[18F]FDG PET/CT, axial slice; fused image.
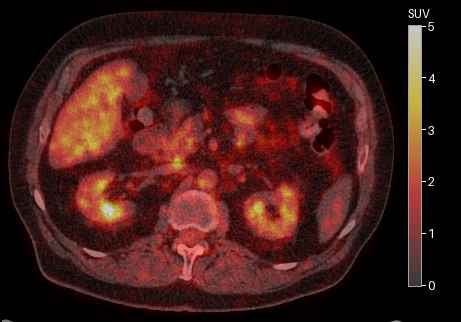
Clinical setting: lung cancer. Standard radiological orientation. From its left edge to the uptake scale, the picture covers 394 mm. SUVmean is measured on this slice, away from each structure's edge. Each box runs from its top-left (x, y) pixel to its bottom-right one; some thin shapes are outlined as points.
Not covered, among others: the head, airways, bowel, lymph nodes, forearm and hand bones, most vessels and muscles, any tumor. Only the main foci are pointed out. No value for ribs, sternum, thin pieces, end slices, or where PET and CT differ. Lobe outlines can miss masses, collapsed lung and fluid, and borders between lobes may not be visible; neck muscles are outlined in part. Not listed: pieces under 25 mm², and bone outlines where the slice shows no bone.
Abdominal level.
| Structure | Location | Uptake |
|---|---|---|
| gallbladder | (126, 72) to (146, 100) | mean SUV 1.0 |
| left kidney | (244, 184) to (297, 239) | mean SUV 2.4 |
| right kidney | (75, 170) to (134, 222) | mean SUV 2.5 |
| liver | (49, 60) to (137, 168) | mean SUV 2.4 |
| pancreas | (160, 115) to (202, 160) | mean SUV 1.9 |
| spleen | (317, 175) to (351, 242) | - |
| stomach with its contents | (170, 101) to (188, 114) | - |
| aorta | (198, 169) to (217, 188) | mean SUV 1.9 |
| IVC | (161, 163) to (182, 174) | - |
| left paraspinal muscles | (195, 252) to (276, 291) | mean SUV 0.9 |
| right paraspinal muscles | (93, 249) to (179, 283) | mean SUV 1.0 |
| left psoas muscle | (220, 209) to (226, 234) | - |
| right psoas muscle | (157, 212) to (165, 231) | - |
| vertebrae (parts of two levels) | (183, 190) to (209, 199) and (174, 224) to (186, 228) and (195, 226) to (208, 231) and (177, 244) to (202, 279) | mean SUV 1.6 |
| right ribs | (40, 127) to (48, 140) and (35, 189) to (43, 208) and (83, 247) to (103, 256) | - |
| left ribs | (358, 148) to (368, 169) and (340, 220) to (354, 237) and (275, 263) to (296, 268) | - |
Increased uptake in or close to the right kidney lies at (103, 202) to (113, 216); peak above the display maximum of SUV 5.